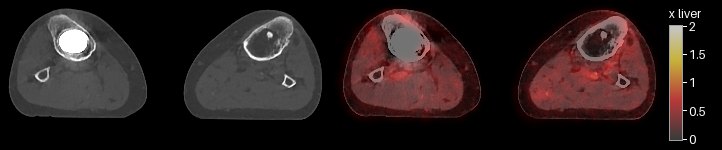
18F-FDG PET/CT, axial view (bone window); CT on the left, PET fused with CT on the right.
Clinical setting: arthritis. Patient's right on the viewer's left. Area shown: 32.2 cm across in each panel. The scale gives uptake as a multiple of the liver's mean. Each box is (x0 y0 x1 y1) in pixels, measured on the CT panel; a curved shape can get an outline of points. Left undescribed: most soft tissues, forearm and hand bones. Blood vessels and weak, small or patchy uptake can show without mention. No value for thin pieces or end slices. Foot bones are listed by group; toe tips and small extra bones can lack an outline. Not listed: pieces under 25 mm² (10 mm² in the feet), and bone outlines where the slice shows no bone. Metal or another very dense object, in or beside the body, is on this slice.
Lower legs.
On this slice:
- Left fibula: (283 74 295 87)
- Right fibula: (35 68 48 80)
- Left tibia: (244 15 294 61); mean uptake 0.1 times the liver's
- Right tibia: (48 14 96 62); mean uptake 0.1 times the liver's